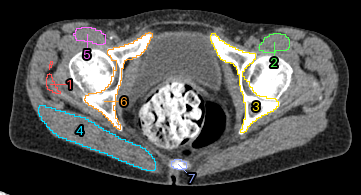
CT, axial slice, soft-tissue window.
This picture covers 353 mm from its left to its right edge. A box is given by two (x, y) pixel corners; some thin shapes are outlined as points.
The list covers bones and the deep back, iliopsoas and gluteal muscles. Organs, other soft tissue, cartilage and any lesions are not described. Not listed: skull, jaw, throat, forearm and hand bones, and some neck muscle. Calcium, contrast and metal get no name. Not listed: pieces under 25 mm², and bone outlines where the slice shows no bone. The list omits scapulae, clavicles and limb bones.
Pelvis.
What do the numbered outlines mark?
1: right gluteus minimus
2: left iliopsoas
3: left hip bone
4: right gluteus maximus
5: right iliopsoas
6: right hip bone
7: coccyx or lowest sacrum
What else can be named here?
Left gluteus maximus: outline (313, 108) (322, 111) (325, 123) (312, 137) (215, 172) (199, 169) (204, 159) (215, 151) (232, 147) (270, 125) (300, 116)
Right gluteus medius: (29, 59)-(51, 103)